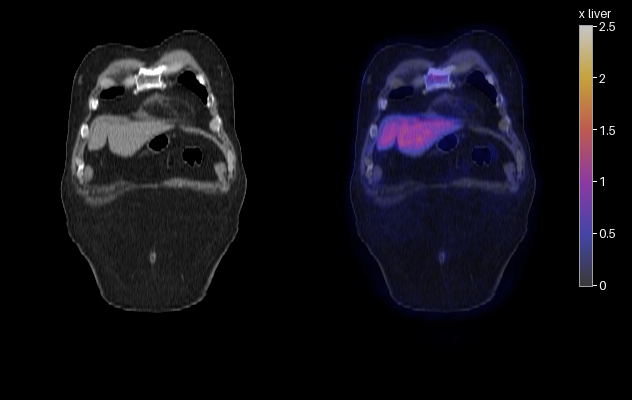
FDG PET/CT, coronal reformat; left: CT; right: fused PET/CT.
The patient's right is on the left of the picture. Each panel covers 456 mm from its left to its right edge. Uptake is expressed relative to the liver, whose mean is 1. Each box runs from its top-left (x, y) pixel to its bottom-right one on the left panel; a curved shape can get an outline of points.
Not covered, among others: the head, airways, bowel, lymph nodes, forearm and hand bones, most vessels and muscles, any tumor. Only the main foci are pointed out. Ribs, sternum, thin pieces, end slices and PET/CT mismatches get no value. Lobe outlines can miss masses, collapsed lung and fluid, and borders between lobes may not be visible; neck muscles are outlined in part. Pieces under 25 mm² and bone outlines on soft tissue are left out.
The plane lies in the front part of the trunk.
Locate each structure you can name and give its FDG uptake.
On this slice:
Liver: (88, 116) to (170, 155); mean uptake on this slice 0.9 times the whole liver's mean
Right middle lobe: (102, 91) to (121, 96)
Left upper lobe: (179, 72) to (206, 99)
Stomach: (146, 131) to (170, 152); mean uptake 0.3 times the liver's
Sternum: (135, 66) to (160, 90)
Right ribs: (89, 100) to (93, 108) and (81, 125) to (86, 133)
Left rib: (208, 94) to (213, 105)